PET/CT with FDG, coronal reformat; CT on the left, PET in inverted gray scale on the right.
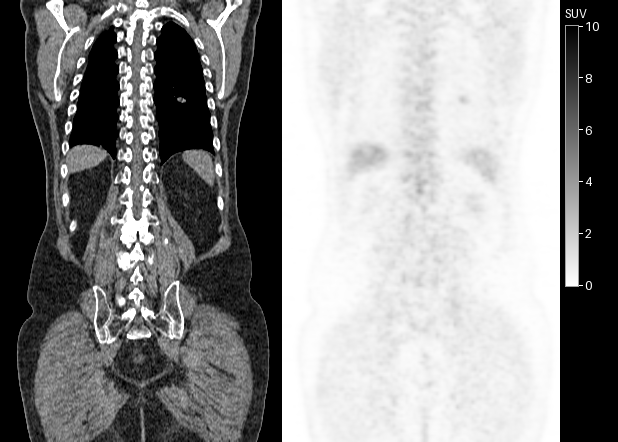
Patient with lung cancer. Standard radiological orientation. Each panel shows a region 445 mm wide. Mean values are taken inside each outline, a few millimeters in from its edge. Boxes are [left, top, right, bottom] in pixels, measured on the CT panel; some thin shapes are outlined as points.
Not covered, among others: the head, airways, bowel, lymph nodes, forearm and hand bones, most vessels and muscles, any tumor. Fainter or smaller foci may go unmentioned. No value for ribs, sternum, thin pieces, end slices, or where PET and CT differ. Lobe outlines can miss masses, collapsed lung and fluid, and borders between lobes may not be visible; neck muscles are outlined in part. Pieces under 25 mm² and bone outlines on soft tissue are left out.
The plane lies in the back part of the trunk.
Anatomy and uptake:
Liver: [67, 146, 107, 171]; SUVmean 2.3
Left lower lobe: [153, 52, 213, 162]; SUVmean 0.5
Right lower lobe: [70, 60, 119, 156]; SUVmean 0.5
Left upper lobe: [155, 22, 199, 65]; SUVmean 0.4
Right upper lobe: [89, 26, 117, 65]; SUVmean 0.4
Spleen: [181, 150, 213, 186]; SUVmean 1.8
Left deep back muscles: [145, 234, 179, 293] and [148, 0, 161, 6]; SUVmean 0.9
Right deep back muscles: [95, 230, 126, 295] and [120, 0, 135, 6]; SUVmean 0.8
Left gluteus maximus: [163, 307, 250, 441]; SUVmean 0.6
Right gluteus maximus: [37, 311, 121, 441]; SUVmean 0.7
Left gluteus medius: [180, 285, 202, 314]; SUVmean 0.7
Right gluteus medius: [79, 288, 93, 314]; SUVmean 0.5
Left ilium: [164, 281, 182, 338]; SUVmean 1.2
Right ilium: [92, 285, 110, 342]; SUVmean 0.9
Sacrum: [106, 307, 149, 342] and [141, 307, 171, 338]; SUVmean 0.8
Left scapula: outline 226,0 240,0 240,3 228,13 226,20 223,22 220,28 220,38 223,45 224,72 223,93 219,98 218,94 222,85 222,49 216,32 207,21 215,21 218,18 220,13 226,6; SUVmean 1.0
Right scapula: outline 49,0 61,0 61,10 66,25 71,28 73,26 78,28 65,41 59,56 59,70 55,81 55,87 59,92 58,100 54,95 54,77 60,47 65,40 65,32 46,6; SUVmean 0.9
Vertebrae (parts of 17 levels): [136, 0, 147, 6] and [118, 4, 127, 12] and [129, 7, 163, 21] and [123, 21, 135, 33] and [143, 21, 151, 31] and [126, 32, 132, 44] and [142, 34, 147, 46] and [127, 49, 131, 61] and [141, 52, 145, 63] and [125, 67, 131, 80] and [140, 67, 146, 81] and [125, 84, 132, 96] and [139, 84, 147, 96] and [139, 99, 147, 113] and [126, 101, 133, 113] and [125, 116, 133, 128] and [139, 116, 149, 128] and [125, 133, 132, 143] and [140, 133, 147, 145] and [125, 150, 131, 160] and [142, 150, 149, 160] and [143, 165, 149, 181] and [123, 167, 129, 183] and [119, 187, 131, 207] and [143, 189, 152, 205] and [111, 210, 157, 244] and [120, 230, 125, 242] and [148, 234, 152, 242] and [164, 238, 166, 242] and [120, 243, 143, 269] and [118, 257, 123, 269] and [149, 258, 151, 263] and [130, 266, 142, 284] and [128, 288, 143, 304] and [118, 296, 124, 304]; SUVmean 1.3
Right ribs: [101, 6, 114, 20] and [114, 19, 121, 25] and [117, 32, 123, 40] and [85, 37, 91, 50] and [118, 47, 124, 57] and [77, 58, 83, 68] and [119, 62, 125, 72] and [73, 75, 80, 85] and [120, 77, 124, 89] and [70, 90, 77, 100] and [120, 94, 125, 106] and [68, 105, 74, 115] and [120, 110, 125, 121] and [65, 122, 70, 134] and [120, 127, 125, 138] and [62, 142, 67, 154] and [119, 150, 123, 158] and [60, 165, 66, 177] and [115, 176, 119, 183] and [62, 195, 67, 205] and [70, 221, 74, 229]
Left ribs: outline 164,7 169,7 176,13 182,15 188,25 185,25 182,21 174,18 173,16 163,14 and [155, 22, 160, 29] and [148, 36, 154, 42] and [195, 39, 202, 50] and [147, 49, 152, 59] and [202, 56, 208, 65] and [147, 64, 151, 72] and [203, 69, 210, 78] and [147, 77, 151, 91] and [206, 82, 212, 93] and [147, 94, 152, 104] and [208, 99, 213, 109] and [148, 112, 153, 121] and [211, 116, 217, 126] and [148, 127, 154, 138] and [214, 139, 219, 151] and [150, 150, 155, 160] and [216, 165, 221, 175] and [153, 176, 157, 181] and [218, 197, 222, 209]